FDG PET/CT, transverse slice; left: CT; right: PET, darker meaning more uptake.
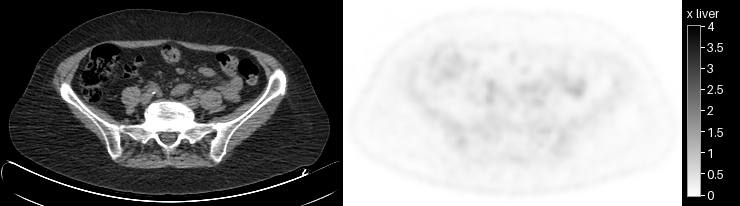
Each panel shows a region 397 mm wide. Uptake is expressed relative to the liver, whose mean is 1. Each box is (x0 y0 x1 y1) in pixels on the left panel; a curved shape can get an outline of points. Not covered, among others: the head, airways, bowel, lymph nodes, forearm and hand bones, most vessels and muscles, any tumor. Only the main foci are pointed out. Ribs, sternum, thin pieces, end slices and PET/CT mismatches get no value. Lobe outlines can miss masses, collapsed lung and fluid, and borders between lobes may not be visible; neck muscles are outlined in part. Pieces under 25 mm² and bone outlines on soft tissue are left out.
Pelvis.
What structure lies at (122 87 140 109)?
Right psoas, mean uptake 0.4 times the liver's.
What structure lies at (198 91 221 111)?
Left psoas, mean uptake 0.3 times the liver's.
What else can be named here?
Right ilium: outline 63,83 69,86 92,113 118,128 121,150 118,156 113,158 108,152 99,128 63,98 60,91; mean uptake 0.5 times the liver's
Right iliac vein: (141 93 150 103)
Left deep back muscles: (173 149 208 167); mean uptake 0.3 times the liver's
Left iliacus: (220 103 250 121)
Left gluteus medius: outline 275,98 279,102 271,117 238,145 229,148 234,134; mean uptake 0.3 times the liver's
Right iliac artery: (147 86 156 93)
Vertebra: (148 103 189 114)
Sacrum: (119 115 218 151); mean uptake 0.5 times the liver's
Right iliacus: (94 110 111 120)
Left ilium: outline 278,70 285,79 283,93 264,104 235,129 226,143 224,154 219,161 214,160 210,152 219,124 230,122 250,109 263,96 271,76; mean uptake 0.5 times the liver's
Left iliac artery: (193 90 200 97)
Right gluteus medius: outline 71,107 83,114 95,125 101,134 101,139 73,115
Left iliac vein: (183 98 197 108)
Right deep back muscles: (124 147 164 168); mean uptake 0.3 times the liver's